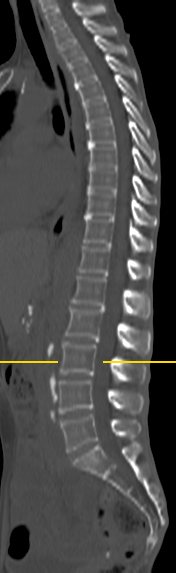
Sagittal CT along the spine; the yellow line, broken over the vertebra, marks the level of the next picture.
The line runs through the body of L3.
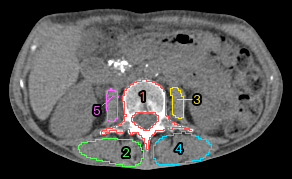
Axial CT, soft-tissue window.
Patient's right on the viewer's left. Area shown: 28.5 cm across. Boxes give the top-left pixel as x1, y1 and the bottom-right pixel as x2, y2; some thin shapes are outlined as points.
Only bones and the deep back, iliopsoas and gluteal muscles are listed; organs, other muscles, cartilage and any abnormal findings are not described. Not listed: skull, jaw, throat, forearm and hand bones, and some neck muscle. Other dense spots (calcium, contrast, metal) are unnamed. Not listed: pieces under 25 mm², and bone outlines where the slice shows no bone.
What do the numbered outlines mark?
1: L3 vertebra
2: right deep back muscles
3: left psoas
4: left deep back muscles
5: right psoas